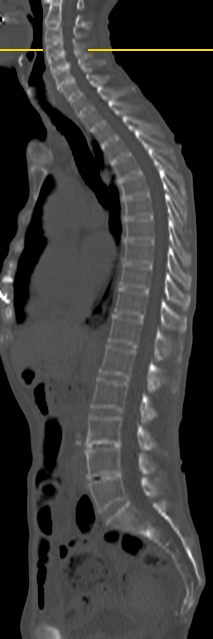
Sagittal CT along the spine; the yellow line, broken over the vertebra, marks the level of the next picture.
The slice is at C4.
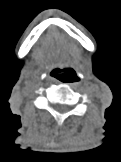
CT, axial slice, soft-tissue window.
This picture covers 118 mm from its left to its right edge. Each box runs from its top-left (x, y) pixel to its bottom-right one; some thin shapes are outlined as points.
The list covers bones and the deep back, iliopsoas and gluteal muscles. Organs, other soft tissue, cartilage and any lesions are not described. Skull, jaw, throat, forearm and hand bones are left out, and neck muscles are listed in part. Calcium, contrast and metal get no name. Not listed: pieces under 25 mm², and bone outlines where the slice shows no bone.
Structures:
- C4 vertebra: (35, 85) to (87, 124)